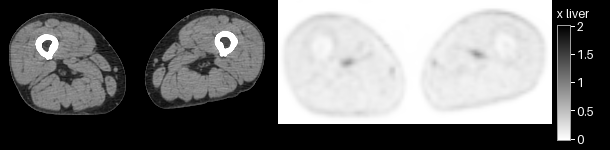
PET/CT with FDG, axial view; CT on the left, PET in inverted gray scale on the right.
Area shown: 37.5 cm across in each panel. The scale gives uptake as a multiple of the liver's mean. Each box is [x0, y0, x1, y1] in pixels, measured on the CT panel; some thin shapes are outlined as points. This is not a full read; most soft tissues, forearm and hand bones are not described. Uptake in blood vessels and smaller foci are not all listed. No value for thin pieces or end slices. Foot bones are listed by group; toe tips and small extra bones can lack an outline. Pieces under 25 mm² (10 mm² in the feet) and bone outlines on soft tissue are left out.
The slice passes through the thighs.
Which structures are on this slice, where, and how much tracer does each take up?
| Structure | Location | Uptake |
|---|---|---|
| left femur | [214, 30, 237, 56] | about 0.1 x liver |
| right femur | [35, 34, 58, 59] | about 0.1 x liver |